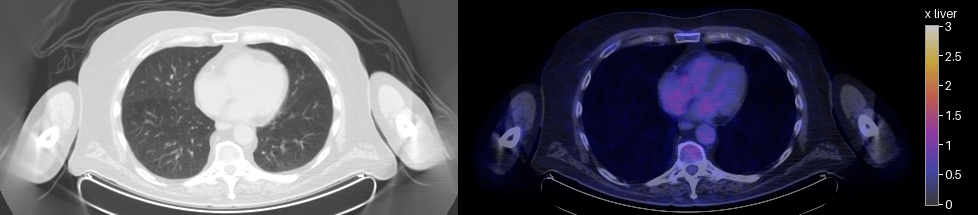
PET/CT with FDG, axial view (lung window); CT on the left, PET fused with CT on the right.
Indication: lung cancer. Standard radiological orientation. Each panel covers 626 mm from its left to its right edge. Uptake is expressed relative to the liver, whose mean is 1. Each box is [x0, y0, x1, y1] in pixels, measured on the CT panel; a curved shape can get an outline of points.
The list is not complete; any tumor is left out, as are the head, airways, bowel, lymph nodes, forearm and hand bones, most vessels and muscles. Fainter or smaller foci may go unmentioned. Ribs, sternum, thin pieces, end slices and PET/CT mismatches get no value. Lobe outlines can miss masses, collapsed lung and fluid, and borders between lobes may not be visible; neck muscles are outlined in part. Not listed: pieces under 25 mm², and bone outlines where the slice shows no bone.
The slice passes through the chest.
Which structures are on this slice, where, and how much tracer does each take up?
Left lower lobe, [252, 85, 333, 172], mean uptake 0.2 times the liver's. The right lower lobe is at [122, 97, 215, 178], mean uptake 0.2 times the liver's. The right middle lobe is at [122, 45, 222, 105], mean uptake 0.2 times the liver's. The left upper lobe is at outline 262,42 273,42 302,51 321,71 327,84 314,86 292,104 279,109 288,92 288,73 283,64 268,51 247,46, mean uptake 0.1 times the liver's. Myocardium: outline 271,61 283,66 286,73 286,87 279,106 268,115 258,116 256,114 266,109 278,94 280,87 278,71 273,67 268,67 253,84 239,87 238,85 264,62. Left atrium, [224, 100, 254, 119], mean uptake 0.8 times the liver's. Right atrium, [194, 71, 229, 114], mean uptake 0.7 times the liver's. Left ventricle, [236, 68, 279, 113], mean uptake 0.6 times the liver's. The right ventricle is at [221, 54, 263, 88], mean uptake 0.7 times the liver's. Aorta [234, 125, 254, 144]: mean uptake 0.8 times the liver's. Left deep back muscles [235, 181, 272, 195]: mean uptake 0.2 times the liver's. Right deep back muscles, [192, 182, 227, 196], mean uptake 0.3 times the liver's. Left humerus [397, 115, 415, 136]: mean uptake 0.3 times the liver's. Right humerus [40, 128, 57, 145]: mean uptake 0.3 times the liver's. Sternum: [212, 32, 238, 42]. Vertebrae (parts of two levels) at [208, 142, 255, 183] and [224, 177, 236, 198]. Right ribs at [138, 44, 154, 57] and [120, 71, 128, 88] and [114, 102, 119, 116] and [118, 133, 125, 149] and outline 214,163 217,167 205,181 189,185 185,184 209,169 and [136, 169, 165, 185]. The left ribs are at [285, 40, 291, 45] and [306, 48, 318, 61] and [325, 71, 334, 86] and [334, 95, 340, 109] and [332, 120, 338, 134] and [312, 148, 329, 167] and outline 245,161 263,173 280,176 295,175 296,178 291,181 257,178 243,169 242,163.